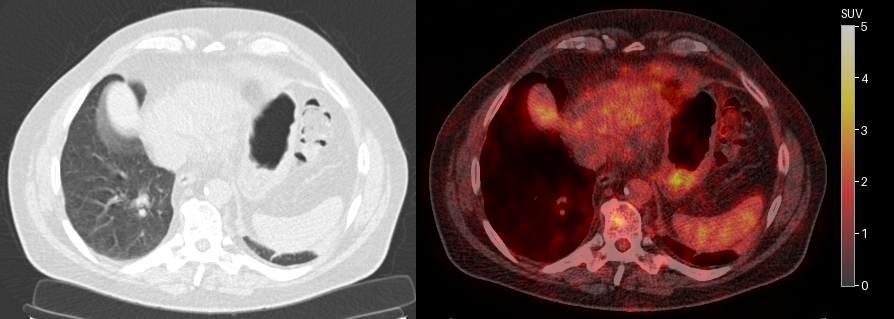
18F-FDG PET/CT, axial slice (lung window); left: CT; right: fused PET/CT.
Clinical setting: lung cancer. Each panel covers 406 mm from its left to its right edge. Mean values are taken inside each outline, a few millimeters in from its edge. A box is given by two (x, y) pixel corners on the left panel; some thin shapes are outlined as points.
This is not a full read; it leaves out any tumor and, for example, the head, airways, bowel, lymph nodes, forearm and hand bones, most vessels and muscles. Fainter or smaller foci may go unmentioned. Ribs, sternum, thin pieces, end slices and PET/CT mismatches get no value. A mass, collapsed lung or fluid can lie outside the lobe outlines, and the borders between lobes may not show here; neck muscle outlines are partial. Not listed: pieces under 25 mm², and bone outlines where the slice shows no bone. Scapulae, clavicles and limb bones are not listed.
Lower chest and upper abdomen.
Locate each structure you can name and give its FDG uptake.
[{"structure": "liver", "location": "(108, 84)-(138, 126)", "uptake": "SUVmean 2.1"}, {"structure": "left lower lobe", "location": "outline (243, 237) (269, 247) (275, 252) (274, 256) (307, 250) (315, 257) (307, 262) (279, 265) (257, 256)"}, {"structure": "right lower lobe", "location": "(60, 110)-(175, 260)", "uptake": "SUVmean 0.5"}, {"structure": "right middle lobe", "location": "outline (114, 73) (124, 80) (105, 87) (102, 92) (104, 109) (98, 122) (79, 134) (68, 134) (86, 95) (106, 75) and (128, 81)-(145, 108)", "uptake": "SUVmean 0.6"}, {"structure": "spleen", "location": "(253, 197)-(342, 251)", "uptake": "SUVmean 2.0"}, {"structure": "stomach", "location": "(239, 80)-(299, 199)", "uptake": "SUVmean 0.9"}, {"structure": "right atrium", "location": "(145, 98)-(196, 162)", "uptake": "SUVmean 1.5"}, {"structure": "right ventricle", "location": "(179, 89)-(219, 126)", "uptake": "SUVmean 2.0"}, {"structure": "aorta", "location": "(205, 178)-(232, 205)", "uptake": "SUVmean 1.5"}, {"structure": "inferior vena cava", "location": "(154, 152)-(185, 169)"}, {"structure": "left deep back muscles", "location": "(205, 266)-(259, 291)", "uptake": "SUVmean 0.7"}, {"structure": "right deep back muscles", "location": "(146, 266)-(193, 286)", "uptake": "SUVmean 0.7"}, {"structure": "vertebrae (parts of two levels)", "location": "(166, 200)-(239, 273) and (195, 266)-(202, 284)", "uptake": "SUVmean 1.6"}, {"structure": "right ribs", "location": "(63, 86)-(87, 126) and (53, 158)-(59, 194) and (65, 221)-(95, 262) and outline (177, 235) (180, 235) (182, 243) (171, 249) (166, 260) (137, 271) (125, 271) (125, 267) (153, 254)"}, {"structure": "left ribs", "location": "(322, 75)-(349, 106) and (359, 144)-(367, 174) and (347, 197)-(359, 228) and (223, 237)-(230, 245) and outline (239, 253) (271, 269) (307, 269) (290, 279) (276, 279) (240, 264) (234, 255)"}]